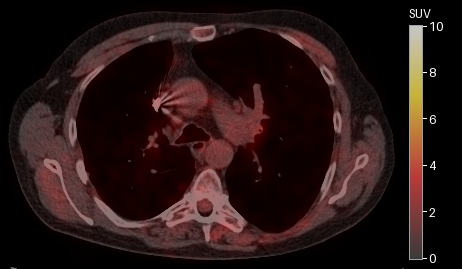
[18F]FDG PET/CT, transverse slice; fused image.
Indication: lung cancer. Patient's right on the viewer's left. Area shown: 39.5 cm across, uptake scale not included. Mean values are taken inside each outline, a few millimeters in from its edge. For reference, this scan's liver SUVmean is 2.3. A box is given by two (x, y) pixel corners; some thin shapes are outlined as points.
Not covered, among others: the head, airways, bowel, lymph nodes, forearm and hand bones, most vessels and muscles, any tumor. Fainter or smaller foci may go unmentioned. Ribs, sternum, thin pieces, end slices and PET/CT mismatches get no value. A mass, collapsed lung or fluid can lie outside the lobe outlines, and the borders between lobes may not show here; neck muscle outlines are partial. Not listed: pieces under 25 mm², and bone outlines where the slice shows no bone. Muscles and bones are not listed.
The slice passes through the chest.
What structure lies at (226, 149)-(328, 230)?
Left lower lobe, SUVmean 0.5, well below the liver.
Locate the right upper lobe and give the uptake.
At (77, 42)-(192, 219); SUVmean 0.5, well below the liver.
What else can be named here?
Pulmonary artery: (215, 105)-(246, 142); SUVmean 1.8, below the liver
Left upper lobe: (193, 29)-(332, 161); SUVmean 0.5, well below the liver
Aorta: (175, 78)-(208, 108) and (206, 140)-(234, 167); SUVmean 1.6, below the liver
Right lower lobe: (170, 166)-(194, 204)